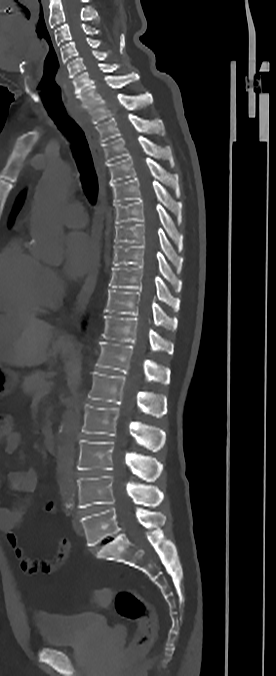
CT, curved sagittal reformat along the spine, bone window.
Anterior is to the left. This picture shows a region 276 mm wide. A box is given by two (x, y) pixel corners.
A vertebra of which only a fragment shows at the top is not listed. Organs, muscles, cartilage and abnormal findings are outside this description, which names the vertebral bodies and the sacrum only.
C2: (48, 0)-(65, 25) (only partly shown). The C3 vertebra is at (54, 24)-(69, 38). The C4 vertebra is at (61, 41)-(75, 55). C5: (68, 56)-(83, 72). C6 at (74, 72)-(89, 86). C7 at (80, 86)-(97, 104). T1: (90, 101)-(108, 119). T2: (98, 119)-(117, 137). T3: (104, 139)-(126, 157). The T4 vertebra is at (109, 158)-(134, 178). T5: (114, 178)-(139, 199). T6: (117, 200)-(142, 219). The T7 vertebra is at (115, 224)-(144, 241). T8: (114, 244)-(142, 263). The T9 vertebra is at (111, 266)-(141, 287). T10: (107, 289)-(139, 313). T11: (104, 314)-(137, 339). T12: (99, 342)-(133, 369). The L1 vertebra is at (90, 372)-(123, 401). The L2 vertebra is at (84, 404)-(117, 433). The L3 vertebra is at (78, 440)-(113, 469). L4 at (79, 476)-(113, 505). L5: (83, 508)-(117, 543). Sacrum and coccyx: (96, 530)-(183, 665).